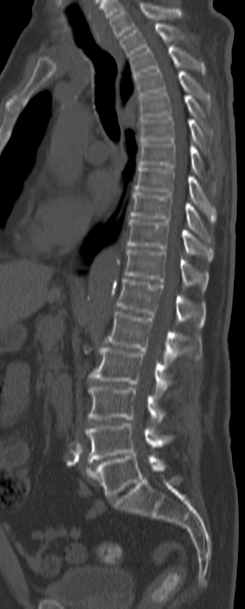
CT, curved sagittal reformat along the spine, bone window.
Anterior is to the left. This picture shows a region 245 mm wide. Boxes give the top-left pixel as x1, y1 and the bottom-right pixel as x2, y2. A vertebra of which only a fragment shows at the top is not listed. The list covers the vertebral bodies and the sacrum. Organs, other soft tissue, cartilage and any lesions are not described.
The C7 vertebra is at x1=101 y1=0 x2=119 y2=14 (only partly shown). T1: x1=110 y1=13 x2=132 y2=34. T2: x1=120 y1=32 x2=144 y2=52. The T3 vertebra is at x1=131 y1=52 x2=155 y2=72. The T4 vertebra is at x1=137 y1=72 x2=164 y2=95. T5: x1=140 y1=96 x2=170 y2=116. T6: x1=141 y1=120 x2=173 y2=140. The T7 vertebra is at x1=141 y1=144 x2=175 y2=165. T8: x1=138 y1=170 x2=173 y2=191. T9: x1=134 y1=195 x2=172 y2=218. The T10 vertebra is at x1=130 y1=222 x2=167 y2=246. T11 at x1=126 y1=249 x2=166 y2=278. T12 at x1=120 y1=279 x2=161 y2=312. L1: x1=109 y1=312 x2=150 y2=347. L2 at x1=95 y1=348 x2=142 y2=381. The L3 vertebra is at x1=92 y1=387 x2=134 y2=419. L4 at x1=90 y1=423 x2=133 y2=455. L5 at x1=88 y1=456 x2=139 y2=494. Sacrum and coccyx at x1=114 y1=477 x2=209 y2=584.